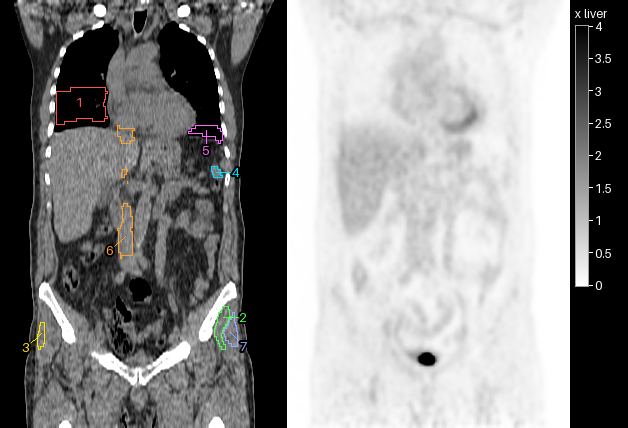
[18F]FDG PET/CT, coronal slice; left: CT; right: PET, darker meaning more uptake.
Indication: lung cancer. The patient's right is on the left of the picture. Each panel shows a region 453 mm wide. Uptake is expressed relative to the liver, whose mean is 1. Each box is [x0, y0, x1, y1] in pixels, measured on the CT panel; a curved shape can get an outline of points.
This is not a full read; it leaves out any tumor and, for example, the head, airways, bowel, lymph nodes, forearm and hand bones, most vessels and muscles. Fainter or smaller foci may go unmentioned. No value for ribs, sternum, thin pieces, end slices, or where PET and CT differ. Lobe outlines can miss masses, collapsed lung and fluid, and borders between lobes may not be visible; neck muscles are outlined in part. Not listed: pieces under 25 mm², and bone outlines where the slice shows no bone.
The plane lies in the middle of the trunk.
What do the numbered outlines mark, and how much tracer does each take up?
1: right middle lobe, mean uptake 0.3 times the liver's
2: left gluteus minimus, mean uptake 0.3 times the liver's
3: right gluteus medius
4: spleen
5: left lower lobe
6: inferior vena cava, mean uptake 0.8 times the liver's
7: left gluteus medius, mean uptake 0.2 times the liver's
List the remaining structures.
Urinary bladder: [126, 356, 152, 368]; peak above 4 times the liver's mean, the top of the scale
Gallbladder: [98, 197, 108, 205]
Liver: [49, 125, 139, 243]; mean uptake on this slice 1.0 times the whole liver's mean
Right lower lobe: [56, 119, 108, 130]
Left upper lobe: [158, 22, 220, 127]; mean uptake 0.3 times the liver's
Right upper lobe: [56, 25, 116, 90]; mean uptake 0.2 times the liver's
Pancreas: [163, 169, 181, 177]
Stomach: [150, 141, 180, 168]; mean uptake 0.9 times the liver's
Left thyroid lobe: [149, 9, 151, 15]
Myocardium: outline 164,94 179,94 190,106 193,118 190,127 184,133 177,133 176,136 159,136 158,133 152,133 151,128 169,131 170,128 176,128 183,121 183,112 180,106 173,102 172,99 167,99; mean uptake 1.3 times the liver's
Left atrium: [130, 97, 162, 124]; mean uptake 0.7 times the liver's
Right atrium: [113, 103, 135, 127]; mean uptake 0.8 times the liver's
Left ventricle: [152, 97, 182, 130]; mean uptake 1.0 times the liver's
Aorta: [134, 187, 150, 252] and [128, 44, 156, 65]; mean uptake 0.8 times the liver's
Left common iliac artery: [137, 253, 147, 268]
Left iliac artery: [169, 294, 176, 311]
Left external iliac artery: [174, 325, 179, 333]
Right iliac artery: [116, 269, 125, 283]
Right external iliac artery: [95, 322, 101, 330]
Left common iliac vein: [128, 259, 138, 274]
Left external iliac or femoral vein: [169, 331, 177, 346]
Right external iliac or femoral vein: [97, 331, 103, 343]
Right common iliac vein: [120, 256, 128, 268]
Pulmonary artery: [128, 66, 157, 80]; mean uptake 0.8 times the liver's
Right gluteus minimus: [44, 306, 58, 343]; mean uptake 0.3 times the liver's
Left iliopsoas: outline 214,294 218,294 217,302 208,312 204,321 201,322 196,334 199,355 209,356 212,359 212,374 208,383 197,383 194,353 191,344 187,340 181,340 180,331 185,316 188,316 189,312 193,312 194,309 198,309 199,306 206,303; mean uptake 0.3 times the liver's
Right iliopsoas: outline 60,300 62,303 66,303 67,306 71,306 75,312 79,312 79,315 86,319 89,327 94,331 94,346 84,349 80,356 83,366 82,377 75,386 67,380 65,362 68,359 75,359 78,355 76,334 65,318 64,312 59,305; mean uptake 0.3 times the liver's
Left acetabulum and pubic bone: outline 180,344 187,344 189,347 185,358 179,358 168,368 161,368 160,371 156,371 146,383 139,383 139,369 146,369 147,366 152,366 153,362 160,359 163,353 175,350; mean uptake 0.5 times the liver's
Left ilium: outline 227,284 234,284 235,296 223,303 220,311 217,312 211,333 206,337 206,340 200,340 199,331; mean uptake 0.5 times the liver's
Right ilium: outline 41,284 48,284 55,302 72,328 72,333 74,334 72,343 69,343 62,336 61,325 57,321 51,306 44,299 41,299 39,293; mean uptake 0.6 times the liver's
Right pubic bone: outline 106,353 110,353 114,359 122,362 125,369 136,369 135,383 131,383 127,377 123,377 118,371 113,371 112,368 106,368 105,365 102,365 99,356 105,356; mean uptake 0.6 times the liver's
Left clavicle: [178, 6, 189, 15]
Right clavicle: [95, 6, 105, 15]
Left femur: [209, 416, 223, 427]
Right femur: [60, 422, 69, 427]
Right ribs: [92, 22, 102, 30] and [73, 31, 82, 40] and [60, 47, 64, 55] and [54, 69, 58, 77] and [51, 87, 55, 96] and [50, 103, 53, 111] and [48, 125, 53, 136] and [46, 147, 50, 155] and [45, 172, 49, 183]
Left ribs: [180, 25, 187, 30] and [198, 37, 205, 43] and [209, 50, 213, 58] and [215, 69, 218, 77] and [218, 87, 221, 96] and [219, 103, 223, 111] and [221, 125, 226, 136] and [225, 147, 228, 158] and [225, 175, 228, 183]